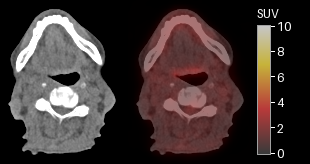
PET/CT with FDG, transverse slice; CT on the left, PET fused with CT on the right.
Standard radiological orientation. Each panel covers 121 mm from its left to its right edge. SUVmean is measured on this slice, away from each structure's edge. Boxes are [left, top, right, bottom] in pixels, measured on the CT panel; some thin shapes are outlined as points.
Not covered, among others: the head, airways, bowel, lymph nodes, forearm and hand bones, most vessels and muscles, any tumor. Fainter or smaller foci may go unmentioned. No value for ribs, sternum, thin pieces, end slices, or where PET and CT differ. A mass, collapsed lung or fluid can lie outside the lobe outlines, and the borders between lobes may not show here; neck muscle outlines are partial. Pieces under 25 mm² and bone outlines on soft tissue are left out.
Level of the middle cervical spine.
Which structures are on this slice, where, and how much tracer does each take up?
Cervical vertebrae (parts of two levels): [55, 86, 72, 104] and [50, 91, 62, 104] and [64, 94, 77, 107] and [36, 98, 72, 117] and [75, 105, 88, 110] and [72, 111, 86, 116]